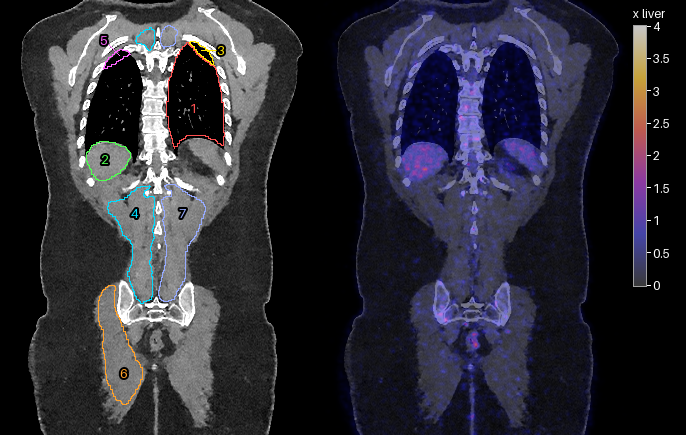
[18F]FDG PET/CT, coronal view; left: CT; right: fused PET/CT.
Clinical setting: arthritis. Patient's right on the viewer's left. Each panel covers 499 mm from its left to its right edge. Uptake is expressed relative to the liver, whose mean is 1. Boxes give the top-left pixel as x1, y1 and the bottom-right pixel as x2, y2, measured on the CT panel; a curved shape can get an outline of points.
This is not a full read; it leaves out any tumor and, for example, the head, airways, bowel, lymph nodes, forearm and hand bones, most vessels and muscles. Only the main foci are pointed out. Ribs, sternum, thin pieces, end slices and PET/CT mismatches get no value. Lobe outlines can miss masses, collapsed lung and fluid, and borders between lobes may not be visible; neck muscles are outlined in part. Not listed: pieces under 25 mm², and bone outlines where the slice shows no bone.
The plane lies in the back part of the trunk.
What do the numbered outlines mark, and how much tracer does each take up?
1: left lower lobe, mean uptake 0.3 times the liver's
2: liver, here 1.1 times the whole liver's mean
3: left upper lobe
4: right deep back muscles, mean uptake 0.2 times the liver's
5: right upper lobe
6: right gluteus maximus, mean uptake 0.2 times the liver's
7: left deep back muscles, mean uptake 0.2 times the liver's
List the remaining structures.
Right lower lobe: x1=84 y1=55 x2=141 y2=158; mean uptake 0.3 times the liver's
Spleen: x1=187 y1=137 x2=223 y2=170; mean uptake 0.9 times the liver's
Left gluteus maximus: x1=168 y1=289 x2=217 y2=419; mean uptake 0.2 times the liver's
Left ilium: x1=179 y1=280 x2=195 y2=324; mean uptake 0.5 times the liver's
Right ilium: x1=117 y1=279 x2=132 y2=323; mean uptake 0.6 times the liver's
Sacrum: x1=126 y1=296 x2=183 y2=324; mean uptake 0.4 times the liver's
Left scapula: outline 199,7 212,9 211,15 219,20 228,30 235,50 239,55 242,55 245,62 243,73 238,69 238,56 232,48 231,39 224,30 224,27 212,16 199,9
Right scapula: outline 107,14 113,14 114,15 114,16 112,19 109,19 107,21 107,23 106,24 105,24 104,25 104,26 103,26 102,27 102,28 100,30 97,31 96,32 96,33 93,34 92,35 92,36 91,36 90,37 90,39 89,40 89,41 88,41 87,42 87,44 85,47 85,50 84,51 84,53 81,56 80,56 79,57 79,59 79,57 80,56 80,54 81,54 82,53 82,50 83,49 83,47 85,45 85,44 87,41 87,40 89,38 89,37 91,35 91,34 92,34 94,31 95,31 97,29 98,29 99,28 99,27 102,26 105,23 105,20 106,20 107,19 107,17 106,16 105,16 105,15 106,15 and x1=68 y1=61 x2=78 y2=84
Vertebrae (parts of 13 levels): x1=156 y1=27 x2=159 y2=35 and x1=154 y1=39 x2=160 y2=46 and x1=138 y1=42 x2=172 y2=60 and x1=146 y1=57 x2=151 y2=70 and x1=160 y1=59 x2=165 y2=71 and x1=143 y1=80 x2=164 y2=96 and x1=141 y1=99 x2=163 y2=113 and x1=141 y1=115 x2=165 y2=130 and x1=143 y1=132 x2=165 y2=149 and x1=157 y1=150 x2=167 y2=161 and x1=146 y1=151 x2=151 y2=163 and x1=142 y1=167 x2=172 y2=193 and x1=144 y1=190 x2=148 y2=195 and x1=166 y1=190 x2=170 y2=195 and x1=155 y1=200 x2=160 y2=211 and x1=154 y1=221 x2=160 y2=233 and x1=157 y1=241 x2=160 y2=248; mean uptake 0.8 times the liver's
Right ribs: outline 124,36 126,36 126,40 112,46 111,49 102,55 103,51 108,45 112,43 112,41 and x1=122 y1=44 x2=136 y2=51 and x1=137 y1=60 x2=143 y2=69 and x1=93 y1=62 x2=104 y2=76 and x1=142 y1=77 x2=146 y2=85 and x1=87 y1=81 x2=95 y2=93 and x1=82 y1=100 x2=89 y2=109 and x1=80 y1=117 x2=85 y2=129 and x1=77 y1=136 x2=83 y2=148 and x1=139 y1=151 x2=144 y2=159 and x1=80 y1=156 x2=84 y2=166 and x1=87 y1=177 x2=93 y2=185 and x1=130 y1=181 x2=137 y2=188
Left ribs: outline 184,35 195,36 197,39 213,47 217,52 218,58 216,58 216,56 205,46 189,39 183,39 and x1=173 y1=49 x2=179 y2=55 and x1=168 y1=64 x2=172 y2=70 and x1=216 y1=66 x2=224 y2=78 and x1=164 y1=79 x2=167 y2=86 and x1=220 y1=82 x2=227 y2=93 and x1=222 y1=99 x2=229 y2=108 and x1=224 y1=114 x2=229 y2=125 and x1=165 y1=130 x2=167 y2=136 and x1=225 y1=131 x2=229 y2=144 and x1=224 y1=152 x2=229 y2=164 and x1=168 y1=152 x2=174 y2=159 and x1=216 y1=175 x2=222 y2=184 and x1=176 y1=179 x2=190 y2=189